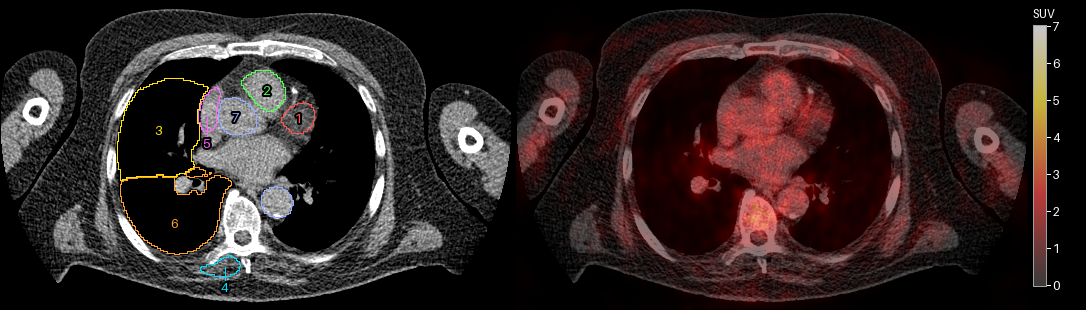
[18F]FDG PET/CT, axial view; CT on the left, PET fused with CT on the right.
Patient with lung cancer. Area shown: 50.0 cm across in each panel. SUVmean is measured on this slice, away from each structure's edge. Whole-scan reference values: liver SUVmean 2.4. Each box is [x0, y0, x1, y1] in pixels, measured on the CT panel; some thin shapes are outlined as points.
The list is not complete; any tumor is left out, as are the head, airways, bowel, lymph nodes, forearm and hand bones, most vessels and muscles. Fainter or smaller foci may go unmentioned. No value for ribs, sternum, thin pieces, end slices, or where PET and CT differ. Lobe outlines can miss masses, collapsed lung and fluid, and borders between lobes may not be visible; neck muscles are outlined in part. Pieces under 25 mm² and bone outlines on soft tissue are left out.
Chest.
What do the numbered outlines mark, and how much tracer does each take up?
1: heart muscle
2: right ventricle, mean SUV 1.8, below the liver
3: middle lobe of the right lung, mean SUV 0.5, well below the liver
4: right paraspinal muscles, mean SUV 0.5
5: right atrium, mean SUV 1.4, below the liver
6: lower lobe of the right lung, mean SUV 0.5, well below the liver
7: aorta, mean SUV 1.8, below the liver
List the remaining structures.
Lower lobe of the left lung: [274, 163, 373, 250]; mean SUV 0.6, well below the liver
Upper lobe of the left lung: [272, 60, 373, 174]; mean SUV 0.4, well below the liver
Upper lobe of the right lung: [141, 57, 240, 88]; mean SUV 0.3, well below the liver
Left atrium: [220, 137, 285, 179]; mean SUV 1.7, below the liver
Left paraspinal muscles: [252, 257, 290, 274]; mean SUV 0.4
Left humerus: [458, 127, 482, 152]; mean SUV 0.8
Right humerus: [23, 98, 48, 124]; mean SUV 0.9
Sternum: [227, 40, 263, 54]
Vertebrae (parts of two levels): outline 234,190 237,197 251,201 256,207 260,220 257,240 273,253 228,251 211,263 206,259 209,252 226,239 224,206 and [241, 258, 250, 271]; mean SUV 2.5
Right ribs: [115, 89, 133, 117] and [107, 150, 114, 182] and outline 120,217 125,218 148,251 159,260 152,259 138,250 124,233
Left ribs: [320, 55, 336, 65] and [360, 86, 374, 111] and [377, 132, 384, 156] and [369, 178, 382, 216] and [315, 257, 327, 260]